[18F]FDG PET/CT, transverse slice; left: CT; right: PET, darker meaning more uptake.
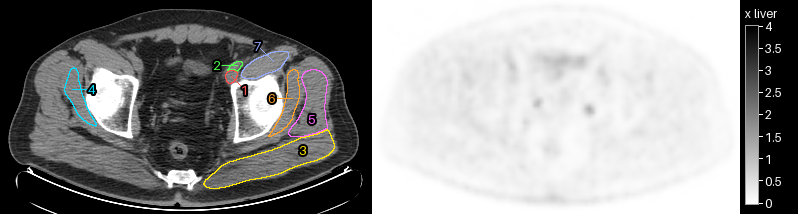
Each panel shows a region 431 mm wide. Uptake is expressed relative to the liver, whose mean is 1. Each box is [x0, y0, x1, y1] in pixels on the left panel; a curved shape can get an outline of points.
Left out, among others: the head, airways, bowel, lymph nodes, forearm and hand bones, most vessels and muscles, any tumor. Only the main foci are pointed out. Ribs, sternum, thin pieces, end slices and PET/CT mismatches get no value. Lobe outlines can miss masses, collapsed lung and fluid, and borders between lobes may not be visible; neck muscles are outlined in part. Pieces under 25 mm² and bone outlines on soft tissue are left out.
The slice passes through the pelvis.
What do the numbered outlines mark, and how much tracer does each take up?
1: left external iliac or femoral vein
2: left external iliac or femoral artery
3: left gluteus maximus, about 0.2 x liver
4: right gluteus minimus, about 0.3 x liver
5: left gluteus medius, about 0.3 x liver
6: left gluteus minimus, about 0.3 x liver
7: left iliopsoas muscle, about 0.3 x liver
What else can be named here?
Right external iliac or femoral artery: [127, 52, 134, 60]
Right external iliac or femoral vein: [132, 58, 142, 72]
Right gluteus maximus: outline 40,117 45,117 59,128 87,142 127,154 152,175 154,184 141,187 38,152 32,143 32,135; about 0.2 x liver
Right gluteus medius: [36, 64, 71, 127]; about 0.3 x liver
Right iliopsoas muscle: [85, 45, 131, 74]; about 0.4 x liver
Left iliac bone and acetabulum: [231, 75, 282, 142]; about 0.2 x liver
Right iliac bone and acetabulum: [87, 69, 137, 137]; about 0.3 x liver
Sacrum: [155, 170, 207, 189]; about 0.1 x liver